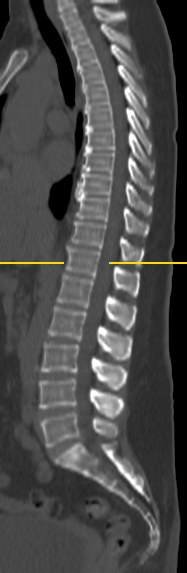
Sagittal CT along the spine; the yellow line, broken over the vertebra, marks the level of the next picture.
The slice is at T12.
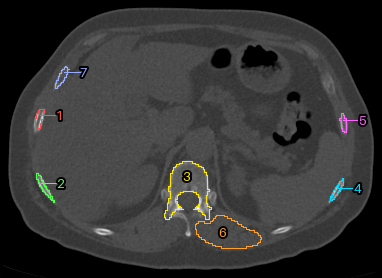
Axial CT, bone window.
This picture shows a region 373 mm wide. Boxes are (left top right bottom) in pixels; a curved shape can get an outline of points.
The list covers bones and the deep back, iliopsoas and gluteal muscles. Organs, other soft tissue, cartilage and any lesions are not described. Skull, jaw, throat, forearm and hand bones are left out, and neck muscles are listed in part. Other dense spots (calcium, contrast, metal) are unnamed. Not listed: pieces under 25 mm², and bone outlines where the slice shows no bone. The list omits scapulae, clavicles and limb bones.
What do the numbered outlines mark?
1: right 9th rib
2: right 10th rib
3: T12 vertebra
4: left 10th rib
5: left 9th rib
6: left deep back muscles
7: right 8th rib
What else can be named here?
Part of T11: (173 212 184 219) and (185 227 189 236)
Left 8th rib: (324 76 334 91)
Left 11th rib: (272 226 292 232)
Left 12th rib: (209 192 215 204)
Right 11th rib: (93 227 112 234)
Right 12th rib: (162 190 166 198)
Right deep back muscles: (121 213 181 248)